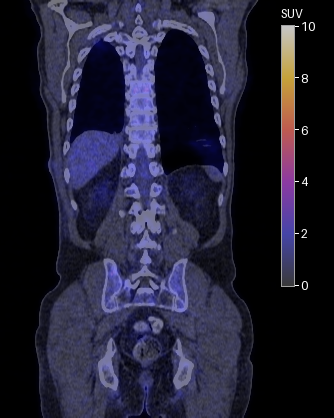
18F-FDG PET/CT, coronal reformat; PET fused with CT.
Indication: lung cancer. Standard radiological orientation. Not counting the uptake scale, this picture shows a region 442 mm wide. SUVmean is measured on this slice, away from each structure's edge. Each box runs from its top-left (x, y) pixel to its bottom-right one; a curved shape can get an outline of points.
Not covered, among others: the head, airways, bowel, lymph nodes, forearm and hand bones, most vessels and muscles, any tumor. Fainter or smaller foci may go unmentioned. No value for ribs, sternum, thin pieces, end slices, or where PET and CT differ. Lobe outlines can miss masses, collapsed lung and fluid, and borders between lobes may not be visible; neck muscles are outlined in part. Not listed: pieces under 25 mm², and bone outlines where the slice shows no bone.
The plane lies in the back part of the trunk.
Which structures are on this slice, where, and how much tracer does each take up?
Outlined structures:
- Liver: (68, 131) to (118, 188); SUVmean 1.6
- Left lower lobe: (155, 52) to (222, 171); SUVmean 0.3, well below the liver
- Right lower lobe: (71, 56) to (123, 140); SUVmean 0.5, well below the liver
- Left upper lobe: (158, 32) to (200, 57); SUVmean 0.3, well below the liver
- Right upper lobe: (88, 43) to (117, 59)
- Spleen: (205, 165) to (220, 181); SUVmean 1.0, below the liver
- Left deep back muscles: (152, 232) to (185, 269) and (142, 0) to (159, 29); SUVmean 0.6
- Right deep back muscles: (108, 223) to (139, 271) and (118, 0) to (134, 33); SUVmean 0.7
- Left gluteus maximus: (193, 287) to (238, 417); SUVmean 0.5
- Right gluteus maximus: (49, 283) to (94, 417); SUVmean 0.5
- Left gluteus medius: (186, 262) to (207, 306); SUVmean 0.6
- Right gluteus medius: (83, 261) to (104, 301); SUVmean 0.6
- Left ilium: (168, 259) to (187, 310); SUVmean 1.6
- Left hip bone: (174, 339) to (192, 387); SUVmean 0.8
- Right ilium: (101, 259) to (120, 312); SUVmean 1.5
- Right hip bone: (97, 339) to (117, 389); SUVmean 0.9
- Sacrum: (115, 279) to (173, 308); SUVmean 1.1
- Left scapula: outline (207, 6) (210, 7) (213, 13) (213, 27) (217, 41) (217, 50) (220, 54) (220, 59) (224, 67) (224, 89) (223, 93) (220, 93) (219, 90) (223, 80) (224, 73) (222, 66) (218, 59) (218, 52) (216, 48) (216, 39) (214, 35) (214, 32) (211, 26) (206, 21) (203, 20) (202, 18) (199, 18) (195, 14) (191, 18) (191, 15) (194, 9) (196, 9) (196, 12) (199, 13) (200, 11) (203, 11); SUVmean 0.9
- Right scapula: outline (50, 0) (66, 0) (66, 3) (65, 5) (62, 7) (62, 14) (64, 15) (65, 17) (67, 17) (68, 19) (71, 19) (71, 20) (74, 22) (77, 22) (78, 24) (83, 24) (84, 22) (88, 22) (89, 24) (89, 25) (88, 25) (87, 27) (81, 27) (80, 29) (77, 29) (76, 31) (74, 31) (72, 35) (70, 37) (70, 38) (68, 39) (68, 66) (63, 75) (63, 78) (62, 79) (62, 89) (65, 94) (65, 98) (64, 100) (62, 100) (62, 88) (61, 87) (61, 81) (62, 80) (62, 75) (63, 74) (63, 71) (65, 68) (65, 66) (67, 63) (67, 60) (68, 59) (68, 47) (67, 46) (67, 43) (68, 42) (68, 37) (69, 36) (69, 32) (65, 25) (65, 21) (63, 18) (63, 15) (62, 13) (61, 12) (56, 12) (55, 10) (52, 10) (52, 9) (50, 8) (50, 7) (48, 5) (48, 2) (49, 2); SUVmean 0.5
- Vertebrae (parts of 17 levels): (135, 4) to (140, 12) and (135, 15) to (142, 23) and (152, 19) to (159, 29) and (119, 22) to (122, 27) and (132, 26) to (146, 36) and (118, 32) to (156, 48) and (144, 47) to (148, 57) and (126, 49) to (134, 57) and (129, 66) to (136, 78) and (141, 66) to (151, 80) and (129, 81) to (152, 95) and (129, 96) to (153, 110) and (129, 111) to (154, 126) and (129, 127) to (153, 141) and (129, 144) to (138, 156) and (144, 144) to (154, 156) and (149, 161) to (156, 175) and (127, 163) to (134, 175) and (150, 182) to (160, 196) and (124, 184) to (138, 196) and (129, 199) to (164, 231) and (138, 204) to (140, 209) and (119, 210) to (124, 216) and (130, 221) to (134, 231) and (156, 221) to (159, 231) and (139, 231) to (155, 246) and (158, 244) to (159, 248) and (141, 249) to (150, 263) and outline (143, 266) (145, 266) (151, 274) (154, 274) (156, 276) (138, 275) (132, 280) (132, 274) (137, 274) (142, 269); SUVmean 1.6
- Right ribs: outline (103, 24) (105, 26) (110, 26) (109, 29) (107, 29) (106, 31) (102, 31) (101, 33) (97, 33) (91, 38) (87, 38) (93, 30) (95, 30) (99, 26) (102, 26) and (104, 32) to (118, 42) and (116, 47) to (123, 53) and (78, 49) to (89, 63) and (123, 60) to (128, 70) and (73, 69) to (81, 80) and (125, 75) to (129, 85) and (71, 84) to (78, 95) and (126, 92) to (128, 98) and (68, 99) to (75, 111) and (126, 109) to (128, 115) and (66, 118) to (72, 130) and (126, 127) to (127, 132) and (63, 141) to (68, 153) and (124, 144) to (126, 151) and (121, 167) to (127, 177) and (64, 169) to (68, 181) and (71, 201) to (75, 209)
- Left ribs: outline (164, 21) (173, 21) (190, 26) (197, 36) (188, 33) (187, 31) (183, 31) (178, 27) (171, 27) (170, 25) (165, 27) (164, 25) (161, 25) and (157, 32) to (164, 42) and (198, 45) to (207, 59) and (150, 47) to (156, 57) and (149, 60) to (153, 70) and (205, 64) to (212, 76) and (150, 75) to (154, 83) and (207, 81) to (214, 91) and (211, 97) to (217, 108) and (214, 114) to (220, 126) and (219, 137) to (224, 147) and (155, 144) to (159, 151) and (223, 161) to (227, 175) and (158, 167) to (162, 173) and (219, 193) to (221, 205)